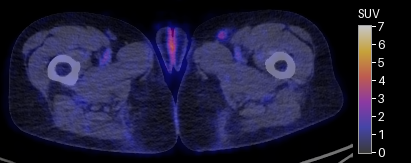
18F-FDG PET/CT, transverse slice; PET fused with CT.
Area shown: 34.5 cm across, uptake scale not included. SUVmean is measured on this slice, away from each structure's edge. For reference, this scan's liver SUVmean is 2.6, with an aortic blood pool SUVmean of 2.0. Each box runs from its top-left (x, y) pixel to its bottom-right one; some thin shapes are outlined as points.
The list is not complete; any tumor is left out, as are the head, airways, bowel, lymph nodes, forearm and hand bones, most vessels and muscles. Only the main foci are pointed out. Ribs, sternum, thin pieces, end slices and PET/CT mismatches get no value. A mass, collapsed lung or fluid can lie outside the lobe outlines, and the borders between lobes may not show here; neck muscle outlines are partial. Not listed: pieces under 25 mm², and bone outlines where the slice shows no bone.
Level of the upper thighs, below the pelvic bones.
On this slice:
Left gluteus maximus: (246, 88) to (300, 128); SUVmean 0.6
Right gluteus maximus: (50, 97) to (124, 138); SUVmean 0.7
Left femur: (265, 52) to (294, 78); SUVmean 0.6
Right femur: (47, 55) to (79, 85); SUVmean 0.8